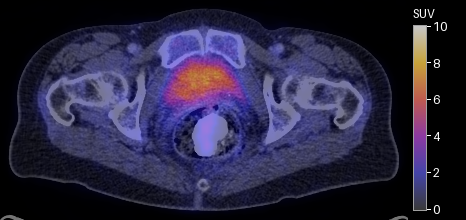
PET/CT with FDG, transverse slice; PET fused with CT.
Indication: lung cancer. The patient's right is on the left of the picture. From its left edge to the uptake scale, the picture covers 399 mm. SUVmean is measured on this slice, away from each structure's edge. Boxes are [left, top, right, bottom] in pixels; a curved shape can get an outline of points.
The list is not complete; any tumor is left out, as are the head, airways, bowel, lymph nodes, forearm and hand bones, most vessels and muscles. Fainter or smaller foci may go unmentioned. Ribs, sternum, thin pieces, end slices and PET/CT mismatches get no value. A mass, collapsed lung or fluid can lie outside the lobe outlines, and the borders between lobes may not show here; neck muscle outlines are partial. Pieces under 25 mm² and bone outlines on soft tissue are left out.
The slice passes through the pelvis.
Anatomy and uptake:
- Urinary bladder: [166, 57, 235, 99]; peak SUV 7.3 in this picture
- Left femoral artery: [275, 44, 284, 51]
- Right femoral artery: [128, 43, 134, 51]
- Left gluteus maximus: [222, 132, 358, 191]; SUVmean 0.8
- Right gluteus maximus: outline 52,127 79,127 97,132 131,151 156,158 178,172 181,188 169,190 97,160 63,150 52,140; SUVmean 0.8
- Left iliopsoas: [289, 52, 324, 73]; SUVmean 1.1
- Right iliopsoas: [92, 49, 124, 66]; SUVmean 0.9
- Left acetabulum and ischium: [263, 75, 299, 143]; SUVmean 1.2
- Left pubic bone: [206, 29, 245, 68]; SUVmean 2.0
- Right pubic bone: [159, 29, 202, 68]; SUVmean 2.0
- Right acetabulum and ischium: [109, 72, 145, 139]; SUVmean 1.3
- Coccyx or lowest sacrum: [197, 180, 208, 190]
- Left femur: [282, 74, 363, 128]; SUVmean 0.8
- Right femur: [45, 71, 127, 125]; SUVmean 0.8